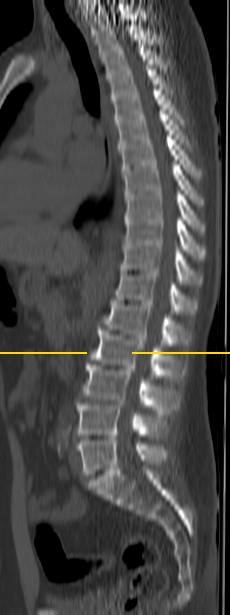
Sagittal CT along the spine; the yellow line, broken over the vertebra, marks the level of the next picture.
Level: L2.
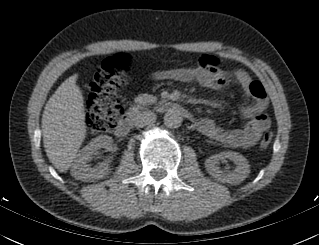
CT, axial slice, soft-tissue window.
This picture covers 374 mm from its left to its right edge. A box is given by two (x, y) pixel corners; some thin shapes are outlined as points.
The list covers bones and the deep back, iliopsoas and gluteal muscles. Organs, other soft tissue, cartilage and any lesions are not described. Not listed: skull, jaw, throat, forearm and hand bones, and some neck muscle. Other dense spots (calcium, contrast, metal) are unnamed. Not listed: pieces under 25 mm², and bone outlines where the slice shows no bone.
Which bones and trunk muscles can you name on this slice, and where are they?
Labeled structures:
- L2 vertebra: (123, 129)-(192, 191)
- Left 11th rib: (274, 145)-(279, 150)
- Left 12th rib: (254, 170)-(263, 181)
- Right 11th rib: (34, 131)-(39, 145)
- Right 12th rib: (49, 168)-(61, 180)
- Left deep back muscles: (161, 188)-(223, 220)
- Right deep back muscles: (85, 185)-(151, 216)
- Left psoas: (181, 147)-(199, 178)
- Right psoas: (119, 145)-(134, 173)